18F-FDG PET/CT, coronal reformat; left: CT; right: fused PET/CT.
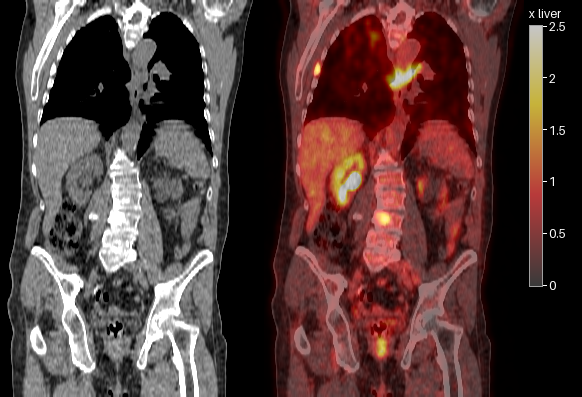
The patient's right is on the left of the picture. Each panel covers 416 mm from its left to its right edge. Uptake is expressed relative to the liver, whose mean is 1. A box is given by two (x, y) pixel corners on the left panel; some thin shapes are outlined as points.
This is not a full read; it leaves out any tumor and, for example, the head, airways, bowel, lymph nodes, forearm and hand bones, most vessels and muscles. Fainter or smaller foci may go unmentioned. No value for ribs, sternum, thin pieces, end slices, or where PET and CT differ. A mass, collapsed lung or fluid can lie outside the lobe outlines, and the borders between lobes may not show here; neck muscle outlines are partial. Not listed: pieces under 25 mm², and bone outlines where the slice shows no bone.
The plane lies in the middle of the trunk.
[{"structure": "left adrenal gland", "location": "(153, 156)-(156, 158)"}, {"structure": "left kidney", "location": "(160, 181)-(182, 199)"}, {"structure": "right kidney", "location": "(66, 153)-(102, 205)", "uptake": "mean uptake 1.8 times the liver's"}, {"structure": "liver", "location": "(36, 119)-(101, 233)", "uptake": "here 1.1 times the whole liver's mean"}, {"structure": "left lower lobe", "location": "outline (157, 84) (159, 84) (160, 88) (169, 88) (170, 91) (186, 91) (187, 94) (195, 94) (196, 97) (203, 97) (203, 102) (205, 103) (205, 105) (203, 106) (203, 118) (205, 119) (206, 127) (208, 128) (208, 137) (211, 152) (209, 149) (207, 149) (203, 138) (198, 137) (198, 134) (196, 133) (198, 128) (195, 124) (187, 124) (187, 122) (183, 121) (182, 118) (166, 118) (165, 121) (156, 122) (153, 137) (148, 141) (148, 146) (145, 147) (138, 158) (138, 144) (144, 125) (146, 124) (146, 113) (144, 112) (141, 103) (142, 106) (165, 106) (167, 102) (166, 99) (153, 99) (155, 94) (159, 93) and (153, 56)-(158, 62)", "uptake": "mean uptake 0.4 times the liver's"}, {"structure": "right lower lobe", "location": "(42, 41)-(131, 137)", "uptake": "mean uptake 0.4 times the liver's"}, {"structure": "left upper lobe", "location": "(144, 13)-(203, 96)", "uptake": "mean uptake 0.4 times the liver's"}, {"structure": "right upper lobe", "location": "(73, 16)-(121, 55)", "uptake": "mean uptake 0.5 times the liver's"}, {"structure": "spleen", "location": "(154, 122)-(209, 177)", "uptake": "mean uptake 0.7 times the liver's"}, {"structure": "aorta", "location": "(133, 38)-(156, 68) and (121, 122)-(140, 152)", "uptake": "mean uptake 0.8 times the liver's"}, {"structure": "left iliac vein", "location": "outline (136, 259) (136, 262) (140, 263) (139, 268) (141, 274) (144, 275) (147, 287) (142, 287) (142, 284) (139, 283) (133, 272) (127, 271) (124, 268) (126, 263) (135, 263)"}, {"structure": "right iliac vein", "location": "(91, 269)-(96, 280)"}, {"structure": "pulmonary artery", "location": "(155, 63)-(168, 77)"}, {"structure": "left deep back muscles", "location": "(144, 0)-(153, 5)"}, {"structure": "right deep back muscles", "location": "(115, 0)-(130, 5)"}, {"structure": "left gluteus medius", "location": "(194, 266)-(211, 315)", "uptake": "mean uptake 0.3 times the liver's"}, {"structure": "right gluteus medius", "location": "(21, 256)-(50, 318)", "uptake": "mean uptake 0.3 times the liver's"}, {"structure": "left gluteus minimus", "location": "(181, 278)-(195, 318)", "uptake": "mean uptake 0.2 times the liver's"}, {"structure": "right gluteus minimus", "location": "(53, 284)-(59, 302)"}, {"structure": "left iliopsoas", "location": "outline (145, 188) (159, 228) (161, 244) (160, 271) (165, 272) (168, 266) (173, 266) (174, 263) (184, 266) (188, 259) (192, 259) (189, 268) (183, 274) (174, 277) (173, 280) (168, 280) (167, 283) (154, 283) (151, 280) (148, 269) (144, 265) (139, 252) (140, 222) (143, 212) (141, 200)", "uptake": "mean uptake 0.3 times the liver's"}, {"structure": "right psoas", "location": "(85, 178)-(109, 221) and (90, 222)-(99, 243)", "uptake": "mean uptake 0.4 times the liver's"}, {"structure": "right iliacus", "location": "(54, 256)-(73, 274)"}, {"structure": "left ilium, acetabulum and ischium", "location": "outline (202, 250) (209, 250) (212, 256) (211, 262) (199, 268) (186, 281) (178, 300) (178, 315) (174, 315) (173, 318) (166, 318) (162, 322) (162, 337) (151, 341) (146, 353) (144, 368) (138, 368) (136, 365) (138, 353) (146, 340) (146, 328) (155, 302) (157, 284) (165, 284) (166, 281) (173, 281) (179, 275) (184, 275) (192, 265) (193, 259)", "uptake": "mean uptake 0.3 times the liver's"}, {"structure": "right ilium and ischium", "location": "outline (32, 247) (41, 247) (50, 256) (55, 268) (62, 272) (63, 275) (77, 275) (79, 290) (75, 294) (74, 305) (82, 319) (85, 343) (90, 358) (94, 363) (94, 368) (91, 371) (83, 371) (73, 362) (69, 334) (62, 324) (64, 303) (59, 284) (44, 263) (41, 262) (41, 259) (31, 252)", "uptake": "mean uptake 0.4 times the liver's"}, {"structure": "left femur", "location": "(158, 313)-(198, 396)", "uptake": "mean uptake 0.2 times the liver's"}, {"structure": "right femur", "location": "(30, 328)-(45, 355)"}, {"structure": "left humerus", "location": "(203, 0)-(232, 18)", "uptake": "mean uptake 0.1 times the liver's"}, {"structure": "right humerus", "location": "(56, 0)-(59, 2)"}, {"structure": "left scapula", "location": "(205, 13)-(217, 21) and (191, 0)-(195, 2)"}, {"structure": "right scapula", "location": "outline (60, 0) (85, 0) (85, 2) (82, 5) (75, 5) (69, 18) (61, 25) (52, 44) (52, 49) (40, 69) (36, 99) (32, 99) (32, 72) (47, 34) (51, 30) (56, 15) (56, 3) (59, 3)", "uptake": "mean uptake 0.4 times the liver's"}, {"structure": "vertebrae (parts of 10 levels)", "location": "(130, 0)-(147, 12) and (115, 3)-(132, 18) and (136, 9)-(150, 30) and (124, 25)-(142, 43) and (127, 44)-(132, 46) and (111, 153)-(132, 168) and (111, 169)-(139, 190) and (112, 191)-(142, 208) and (89, 213)-(96, 218) and (105, 213)-(139, 233) and (100, 231)-(134, 252) and (99, 253)-(131, 268)", "uptake": "mean uptake 0.9 times the liver's"}, {"structure": "right ribs", "location": "(88, 9)-(110, 21) and (119, 19)-(124, 30) and (67, 31)-(74, 43) and (57, 50)-(62, 58) and (51, 66)-(55, 74) and (48, 78)-(52, 87) and (42, 94)-(47, 105) and (38, 109)-(41, 124) and (33, 134)-(36, 146) and (32, 163)-(35, 174) and (40, 200)-(43, 208)"}, {"structure": "left ribs", "location": "(153, 13)-(156, 15) and (183, 22)-(192, 30) and (200, 47)-(204, 55) and (202, 63)-(206, 74) and (204, 81)-(208, 90) and (204, 94)-(208, 102) and (204, 109)-(209, 121) and (209, 128)-(214, 143) and (213, 156)-(217, 165) and (207, 188)-(211, 199)"}]
Increased uptake in or close to the right kidney lies at (74, 172)-(77, 177) and (74, 172)-(96, 202); brightest of these: peak over 2.5 x liver, where the scale ends.
Focal uptake in the chest, left of the midline, next to the right lower lobe and the aorta, at (123, 63)-(155, 90): peak over 2.5 x liver, where the scale ends.